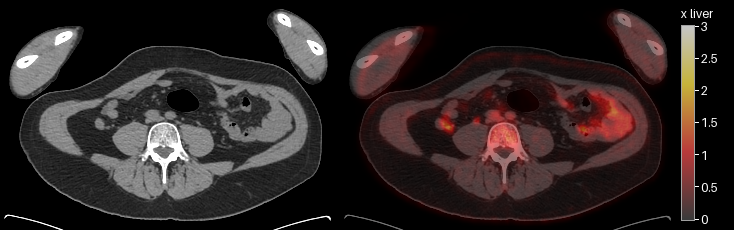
PET/CT with FDG, transverse slice; left: CT; right: fused PET/CT.
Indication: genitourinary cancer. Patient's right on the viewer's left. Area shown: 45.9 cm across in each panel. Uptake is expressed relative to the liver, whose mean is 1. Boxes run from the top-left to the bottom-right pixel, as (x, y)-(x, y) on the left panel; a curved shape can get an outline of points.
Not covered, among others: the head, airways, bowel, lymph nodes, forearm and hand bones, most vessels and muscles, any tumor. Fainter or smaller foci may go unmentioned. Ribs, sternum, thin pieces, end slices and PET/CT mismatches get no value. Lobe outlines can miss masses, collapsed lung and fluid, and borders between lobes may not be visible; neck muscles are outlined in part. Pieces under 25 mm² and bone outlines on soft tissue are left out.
Abdomen.
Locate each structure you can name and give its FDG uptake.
Left common iliac artery: (165, 112)-(175, 118). Right common iliac artery at (144, 109)-(159, 117). The left common iliac vein is at (154, 117)-(163, 120). Right common iliac vein at (145, 118)-(153, 123). The left deep back muscles are at (170, 163)-(210, 197), mean uptake 0.2 times the liver's. The right deep back muscles are at (115, 163)-(161, 196), mean uptake 0.2 times the liver's. Left psoas (182, 126)-(211, 156): mean uptake 0.2 times the liver's. Right psoas (116, 123)-(147, 153): mean uptake 0.2 times the liver's. The vertebra is at (142, 123)-(187, 182), mean uptake 1.1 times the liver's.